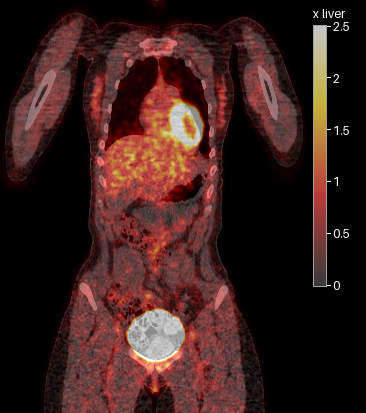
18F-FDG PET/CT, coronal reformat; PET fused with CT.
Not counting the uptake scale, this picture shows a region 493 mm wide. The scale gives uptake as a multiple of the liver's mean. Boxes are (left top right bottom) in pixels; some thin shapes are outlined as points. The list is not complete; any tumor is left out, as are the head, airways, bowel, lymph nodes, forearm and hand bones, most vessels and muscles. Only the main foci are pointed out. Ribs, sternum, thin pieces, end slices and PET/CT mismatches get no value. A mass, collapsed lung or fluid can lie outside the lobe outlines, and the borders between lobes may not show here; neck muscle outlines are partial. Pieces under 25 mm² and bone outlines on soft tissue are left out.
The plane lies in the front part of the trunk.
[{"structure": "urinary bladder", "location": "(145 338 173 358)", "uptake": "peak over 2.5 x liver, where the scale ends"}, {"structure": "gallbladder", "location": "(122 208 127 210)"}, {"structure": "liver", "location": "(103 136 206 220)", "uptake": "here 1.0 times the whole liver's mean"}, {"structure": "right lower lobe", "location": "(104 141 113 148)"}, {"structure": "right middle lobe", "location": "(108 92 146 140)", "uptake": "mean uptake 0.3 times the liver's"}, {"structure": "left upper lobe", "location": "outline 165,57 181,60 202,85 202,96 207,105 207,123 209,127 207,141 209,153 207,157 200,153 202,136 191,108 183,100 179,89 164,80 159,62", "uptake": "mean uptake 0.5 times the liver's"}, {"structure": "right upper lobe", "location": "(117 59 157 93)", "uptake": "mean uptake 0.2 times the liver's"}, {"structure": "stomach", "location": "(153 171 204 204)", "uptake": "mean uptake 0.4 times the liver's"}, {"structure": "myocardium", "location": "outline 180,110 186,110 193,116 199,130 198,144 191,153 185,153 178,148 172,131 173,116", "uptake": "peak over 2.5 x liver, where the scale ends"}, {"structure": "right atrium", "location": "(145 92 151 102)"}, {"structure": "left ventricle", "location": "(178 117 195 151)", "uptake": "mean uptake 2.1 times the liver's"}, {"structure": "right ventricle", "location": "(143 86 184 148)", "uptake": "mean uptake 1.1 times the liver's"}, {"structure": "left external iliac or femoral artery", "location": "(189 324 195 337)"}, {"structure": "right external iliac or femoral artery", "location": "(117 322 120 333)"}, {"structure": "left external iliac or femoral vein", "location": "(185 331 193 350)"}, {"structure": "right external iliac or femoral vein", "location": "(117 330 123 343)"}, {"structure": "left gluteus medius", "location": "(224 312 234 330)"}, {"structure": "right gluteus medius", "location": "(70 305 81 334)"}, {"structure": "left gluteus minimus", "location": "(221 300 226 307)"}, {"structure": "right gluteus minimus", "location": "(82 297 91 324)"}, {"structure": "left iliopsoas", "location": "(196 296 215 364)", "uptake": "mean uptake 0.4 times the liver's"}, {"structure": "right iliopsoas", "location": "(94 303 116 367)", "uptake": "mean uptake 0.4 times the liver's"}, {"structure": "left pubic bone", "location": "(155 350 180 372)", "uptake": "mean uptake 1.2 times the liver's"}, {"structure": "left ilium", "location": "(214 286 226 309)", "uptake": "mean uptake 0.6 times the liver's"}, {"structure": "right pubic bone", "location": "outline 129,349 135,351 144,359 153,362 153,370 147,371 143,365 131,358 128,353", "uptake": "mean uptake 1.1 times the liver's"}, {"structure": "right ilium", "location": "outline 81,283 85,283 90,290 96,309 93,309 86,294 80,289", "uptake": "mean uptake 0.6 times the liver's"}, {"structure": "left humerus", "location": "(258 66 276 119)", "uptake": "mean uptake 0.2 times the liver's"}, {"structure": "right humerus", "location": "outline 50,69 54,72 52,84 33,121 26,129 26,120 32,101 42,79", "uptake": "mean uptake 0.2 times the liver's"}, {"structure": "sternum", "location": "(141 38 174 55)"}, {"structure": "right ribs", "location": "(127 60 130 65) and (115 79 118 88) and (108 104 111 112) and (104 123 107 132) and (100 141 103 148) and (98 157 102 164) and (100 176 104 186)"}, {"structure": "left ribs", "location": "(201 81 204 88) and (208 104 210 112) and (208 127 212 135) and (208 149 213 156) and (210 165 215 175) and (207 185 212 197) and (206 206 210 210)"}]
On PET there is increased uptake at (127 309 184 361), in or next to the urinary bladder (peak over 2.5 x liver, where the scale ends). The bladder's uptake reaches beyond its CT outline.